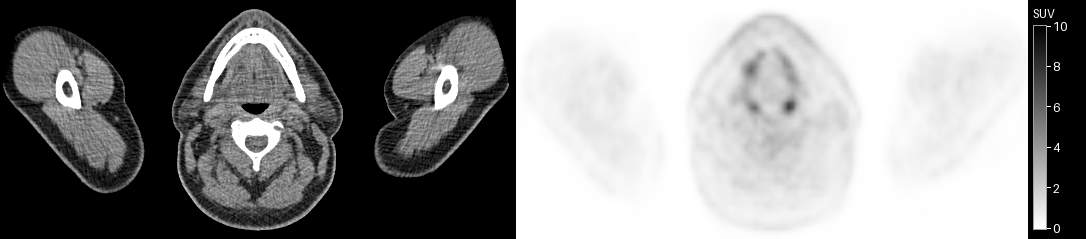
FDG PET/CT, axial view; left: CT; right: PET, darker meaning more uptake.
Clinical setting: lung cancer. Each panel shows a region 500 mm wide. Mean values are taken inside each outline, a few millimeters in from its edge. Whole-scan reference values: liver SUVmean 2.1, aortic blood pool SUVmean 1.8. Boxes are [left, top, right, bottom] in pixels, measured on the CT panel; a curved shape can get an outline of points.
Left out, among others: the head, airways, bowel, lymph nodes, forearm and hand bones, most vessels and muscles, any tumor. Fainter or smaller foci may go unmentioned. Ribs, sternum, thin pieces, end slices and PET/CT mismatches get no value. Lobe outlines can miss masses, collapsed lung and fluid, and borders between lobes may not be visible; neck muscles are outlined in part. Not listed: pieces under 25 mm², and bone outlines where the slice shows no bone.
Level of the upper cervical spine.
On this slice:
- Left humerus: [434, 65, 457, 109]; SUVmean 0.9
- Right humerus: [56, 69, 80, 108]; SUVmean 0.8
- Cervical vertebra: outline 256,118 269,124 276,121 282,127 273,127 279,136 261,156 255,169 252,158 234,139 232,133 236,129 232,124 235,121 247,123; SUVmean 2.1
Focal uptake at the level of the upper neck, left of the midline, in front of the spine, at [265, 92, 281, 115]: peak SUV 7.5 in this picture. An area of increased uptake lies at the level of the upper neck, right of the midline, in front of the spine, covering [224, 52, 248, 115]; peak SUV 5.9 in this picture. Focal uptake at the level of the upper neck, over 4 cm in front of the spine, at [263, 53, 283, 87]: peak SUV 4.2 in this picture.